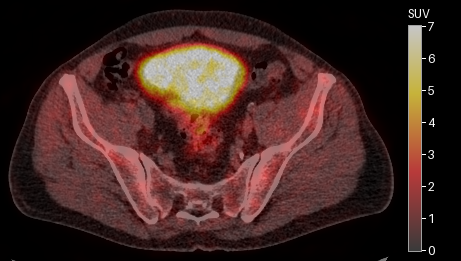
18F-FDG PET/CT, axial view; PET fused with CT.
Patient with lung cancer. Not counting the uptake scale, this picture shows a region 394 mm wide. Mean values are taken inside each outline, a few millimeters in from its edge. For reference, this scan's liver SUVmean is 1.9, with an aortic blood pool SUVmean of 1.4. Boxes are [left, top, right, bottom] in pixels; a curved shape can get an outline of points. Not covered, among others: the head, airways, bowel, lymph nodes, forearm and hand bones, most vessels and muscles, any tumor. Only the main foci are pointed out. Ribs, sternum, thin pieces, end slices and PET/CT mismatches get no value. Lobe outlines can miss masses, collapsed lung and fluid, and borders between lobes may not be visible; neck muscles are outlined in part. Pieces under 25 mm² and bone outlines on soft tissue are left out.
Pelvis.
[{"structure": "urinary bladder", "location": "[147, 44, 232, 110]", "uptake": "peak above SUV 7, the top of the scale"}, {"structure": "left iliac artery", "location": "[247, 102, 256, 110]"}, {"structure": "right iliac artery", "location": "[137, 99, 145, 106]"}, {"structure": "left iliac vein", "location": "[243, 116, 253, 135]"}, {"structure": "right iliac vein", "location": "[141, 105, 153, 127]"}, {"structure": "left deep back muscles", "location": "[209, 219, 231, 230]"}, {"structure": "right deep back muscles", "location": "[163, 216, 193, 230]", "uptake": "SUVmean 0.8"}, {"structure": "left gluteus maximus", "location": "outline 338,179 353,182 353,189 347,195 301,212 273,229 255,232 255,225 286,196", "uptake": "SUVmean 0.7"}, {"structure": "right gluteus maximus", "location": "[44, 181, 142, 234]", "uptake": "SUVmean 0.7"}, {"structure": "left gluteus medius", "location": "outline 344,102 350,102 356,118 360,145 357,166 347,172 312,178 281,190 281,182 304,158 335,137", "uptake": "SUVmean 0.9"}, {"structure": "right gluteus medius", "location": "[34, 105, 116, 189]", "uptake": "SUVmean 0.8"}, {"structure": "left gluteus minimus", "location": "outline 332,85 339,90 340,106 331,137 307,155 295,158 298,150 320,130 324,101", "uptake": "SUVmean 1.0"}, {"structure": "right gluteus minimus", "location": "outline 58,91 65,99 69,123 77,135 99,153 102,161 86,157 67,143 54,113", "uptake": "SUVmean 1.2"}, {"structure": "left iliopsoas", "location": "[252, 78, 316, 144]", "uptake": "SUVmean 1.1"}, {"structure": "right iliopsoas", "location": "[81, 88, 140, 143]", "uptake": "SUVmean 1.1"}, {"structure": "left ilium", "location": "outline 320,73 331,74 334,81 323,101 319,130 291,154 262,209 250,221 244,221 241,213 258,156 266,148 287,141 300,126 317,90", "uptake": "SUVmean 1.6"}, {"structure": "right ilium", "location": "outline 64,74 73,74 86,115 103,137 136,151 150,191 151,214 156,218 154,223 147,223 137,214 106,156 78,135 69,98 60,83", "uptake": "SUVmean 1.4"}, {"structure": "sacrum", "location": "[141, 156, 256, 224]", "uptake": "SUVmean 1.1"}]